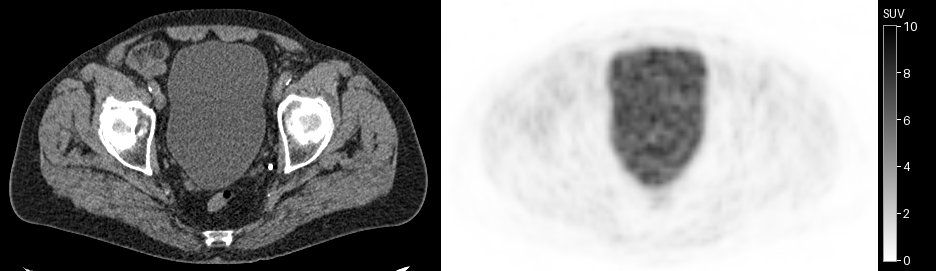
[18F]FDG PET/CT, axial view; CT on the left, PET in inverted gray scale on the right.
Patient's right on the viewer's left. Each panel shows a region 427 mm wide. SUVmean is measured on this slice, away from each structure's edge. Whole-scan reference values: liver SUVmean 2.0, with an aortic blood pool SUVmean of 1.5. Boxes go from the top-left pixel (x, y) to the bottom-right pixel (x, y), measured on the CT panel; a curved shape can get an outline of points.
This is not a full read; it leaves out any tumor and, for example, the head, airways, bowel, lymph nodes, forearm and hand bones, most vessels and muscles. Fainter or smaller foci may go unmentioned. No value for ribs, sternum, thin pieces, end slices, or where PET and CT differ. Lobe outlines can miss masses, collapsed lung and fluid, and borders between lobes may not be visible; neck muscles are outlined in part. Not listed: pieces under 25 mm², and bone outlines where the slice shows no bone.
Pelvic level.
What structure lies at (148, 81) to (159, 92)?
Right external iliac or femoral artery.
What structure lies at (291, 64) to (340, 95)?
Left iliopsoas muscle, mean SUV 1.2.
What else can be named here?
Right gluteus minimus: outline (81, 98) (85, 101) (88, 124) (113, 160) (97, 154) (75, 131) (75, 110); mean SUV 1.4
Right iliac bone and acetabulum: (100, 96) to (154, 175); mean SUV 0.9
Left iliac bone and acetabulum: (277, 93) to (333, 172); mean SUV 0.7
Right gluteus medius: (40, 98) to (85, 166); mean SUV 0.9
Right gluteus maximus: outline (51, 165) (79, 168) (128, 185) (153, 202) (187, 233) (190, 244) (185, 248) (175, 246) (144, 234) (119, 218) (84, 208) (58, 194) (47, 178); mean SUV 0.7
Right external iliac vein: (154, 92) to (163, 109)
Left gluteus maximus: outline (385, 168) (390, 173) (390, 186) (374, 200) (323, 212) (277, 240) (262, 243) (246, 243) (244, 240) (284, 202) (309, 185) (358, 170); mean SUV 0.6
Bladder: (168, 41) to (269, 188); SUV up to 8.1 here
Left gluteus medius: (338, 99) to (391, 169); mean SUV 0.8
Sacrum: (203, 230) to (231, 244)
Right iliopsoas muscle: (95, 68) to (147, 101); mean SUV 1.4
Left external iliac or femoral artery: (280, 72) to (293, 84)
Left external iliac or femoral vein: (272, 81) to (283, 100)
Left gluteus minimus: outline (349, 92) (357, 98) (353, 132) (336, 157) (321, 163) (340, 124) (345, 95); mean SUV 0.8